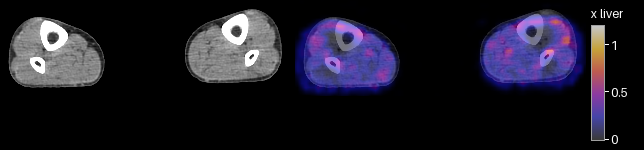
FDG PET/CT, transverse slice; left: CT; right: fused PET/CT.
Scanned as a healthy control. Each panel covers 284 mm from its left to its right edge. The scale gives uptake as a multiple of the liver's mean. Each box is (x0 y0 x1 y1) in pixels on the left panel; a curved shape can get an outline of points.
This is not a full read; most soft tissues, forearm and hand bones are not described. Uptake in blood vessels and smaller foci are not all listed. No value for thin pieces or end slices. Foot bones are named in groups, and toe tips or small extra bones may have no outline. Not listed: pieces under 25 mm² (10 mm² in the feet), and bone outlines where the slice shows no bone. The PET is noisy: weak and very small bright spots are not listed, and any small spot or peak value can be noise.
Lower legs.
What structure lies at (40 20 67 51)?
Right tibia, mean uptake 0.2 times the liver's.
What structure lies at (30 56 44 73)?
Right fibula.
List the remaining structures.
Left fibula: (245 49 258 66)
Left tibia: (222 14 248 45); mean uptake 0.2 times the liver's